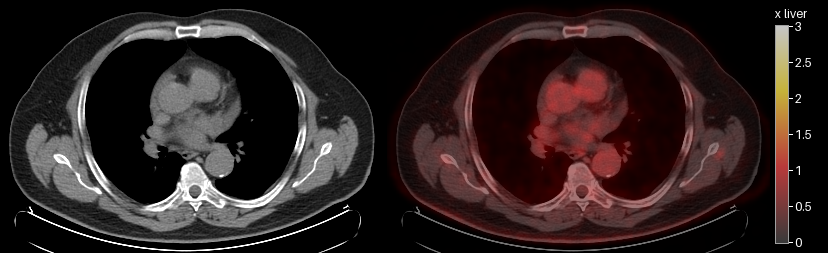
18F-FDG PET/CT, axial view; left: CT; right: fused PET/CT.
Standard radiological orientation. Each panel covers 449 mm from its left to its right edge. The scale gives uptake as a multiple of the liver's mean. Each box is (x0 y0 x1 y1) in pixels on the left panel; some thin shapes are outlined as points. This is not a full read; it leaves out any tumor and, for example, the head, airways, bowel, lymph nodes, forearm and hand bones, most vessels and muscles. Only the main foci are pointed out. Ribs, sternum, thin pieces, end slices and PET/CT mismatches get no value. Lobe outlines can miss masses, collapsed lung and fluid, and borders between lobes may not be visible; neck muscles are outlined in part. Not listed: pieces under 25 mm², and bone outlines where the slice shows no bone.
The slice passes through the chest.
| Structure | Location | Uptake |
|---|---|---|
| left lower lobe | (215 131 296 198) | mean uptake 0.2 times the liver's |
| right lower lobe | (117 153 184 202) | mean uptake 0.3 times the liver's |
| right middle lobe | (109 56 167 154) | - |
| left upper lobe | (188 36 298 140) | mean uptake 0.2 times the liver's |
| right upper lobe | outline 145,39 178,40 184,43 185,48 168,65 167,62 142,60 127,55 113,67 109,139 123,152 145,154 144,160 121,183 115,184 101,169 92,149 86,120 87,93 96,72 115,49 132,41 | mean uptake 0.2 times the liver's |
| left atrium | (177 120 206 144) | - |
| right atrium | (151 78 163 105) | - |
| aorta | (159 82 191 112) and (205 149 234 176) | mean uptake 0.8 times the liver's |
| junction of the right ventricular outflow tract and the main pulmonary artery | (188 65 219 100) | mean uptake 0.7 times the liver's |
| pulmonary artery | (149 141 158 150) | - |
| left deep back muscles | (200 204 233 220) | mean uptake 0.4 times the liver's |
| right deep back muscles | (160 204 191 222) | mean uptake 0.3 times the liver's |
| left scapula | (293 143 331 185) | - |
| right scapula | outline 56,154 60,154 68,160 72,169 79,175 81,181 85,185 97,188 100,193 83,185 79,181 75,172 67,164 56,160 54,157 | - |
| sternum | (175 26 200 37) | - |
| vertebrae (parts of two levels) | outline 191,163 202,170 207,179 205,190 220,201 222,207 206,199 186,199 171,207 184,192 182,168 and (190 201 200 209) | - |
| right ribs | (78 83 87 129) and outline 86,156 93,159 106,180 107,187 112,195 99,182 and outline 179,183 181,192 167,207 154,211 146,208 168,198 177,189 | - |
| left ribs | (251 38 268 49) and (294 83 305 108) and (295 129 305 155) and (208 182 224 201) and outline 281,182 284,184 279,191 267,202 258,206 236,206 229,199 247,202 259,199 | - |